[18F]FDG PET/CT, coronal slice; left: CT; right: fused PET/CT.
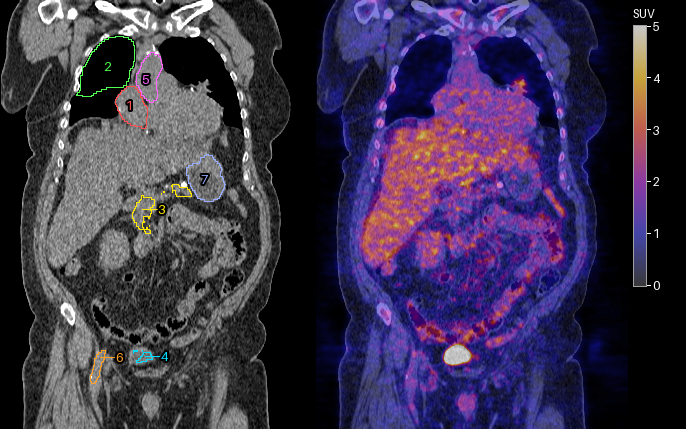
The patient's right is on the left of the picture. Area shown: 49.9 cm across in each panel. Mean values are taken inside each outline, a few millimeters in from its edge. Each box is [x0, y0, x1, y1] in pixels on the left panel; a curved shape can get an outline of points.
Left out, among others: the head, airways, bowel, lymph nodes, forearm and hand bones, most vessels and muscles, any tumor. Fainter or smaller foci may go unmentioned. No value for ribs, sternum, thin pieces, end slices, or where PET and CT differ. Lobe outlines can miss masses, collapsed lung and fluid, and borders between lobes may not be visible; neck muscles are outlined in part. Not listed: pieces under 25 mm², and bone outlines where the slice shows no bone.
The plane lies in the middle of the trunk.
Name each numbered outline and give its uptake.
1: right atrium, mean SUV 2.0, below the liver
2: upper lobe of the right lung, mean SUV 0.6, well below the liver
3: pancreas, mean SUV 1.6, below the liver
4: bladder, peak above the display maximum of SUV 5
5: aorta, mean SUV 1.7, below the liver
6: right external iliac or femoral artery, mean SUV 1.4, below the liver
7: stomach with its contents, mean SUV 1.4, below the liver
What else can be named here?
Right kidney: [99, 229, 128, 267]; mean SUV 2.2, below the liver
Liver: [47, 122, 205, 267]; mean SUV 2.7
Lower lobe of the left lung: [236, 126, 241, 128]
Lower lobe of the right lung: [71, 99, 117, 119]; mean SUV 0.3, well below the liver
Middle lobe of the right lung: outline 107,88 121,88 121,89 120,89 119,91 118,91 117,93 115,94 114,96 114,100 113,100 112,102 110,102 110,101 108,100 107,98 106,98 105,100 104,98 103,100 93,100 92,102 87,102 86,104 82,104 81,106 77,106 76,108 75,108 74,110 71,111 70,113 72,114 73,116 75,116 76,118 78,118 78,119 76,119 75,121 73,121 72,123 69,123 69,120 70,119 70,112 71,111 71,99 72,97 74,96 81,96 82,97 91,97 93,96 94,94 96,94 97,92 101,92 102,90 106,90; mean SUV 0.7, well below the liver
Upper lobe of the left lung: [159, 37, 240, 125]; mean SUV 0.5, well below the liver
Heart muscle: [163, 92, 220, 138]; mean SUV 1.8, below the liver
Left ventricle: [180, 97, 215, 132]; mean SUV 2.0, below the liver
Right ventricle: [147, 86, 187, 138]; mean SUV 2.0, below the liver
Right femoral vein: [104, 363, 109, 374]
Portal or splenic vein: outline 127,182 143,184 153,191 155,195 161,195 162,193 170,194 168,198 156,199 151,196 144,196 138,188 127,186
Pulmonary artery: [159, 73, 176, 87]; mean SUV 1.5, below the liver
Right iliopsoas muscle: [75, 320, 92, 366]; mean SUV 1.2
Right iliac bone: [60, 302, 74, 323]; mean SUV 1.7
Left clavicle: [171, 0, 212, 29]; mean SUV 1.4
Right clavicle: [122, 9, 148, 29] and [96, 0, 117, 12]; mean SUV 1.7
Right humerus: [38, 0, 62, 23]; mean SUV 1.1
Right scapula: [68, 7, 75, 18]
Sternum: [166, 22, 171, 31] and [152, 22, 155, 29]
Right ribs: [118, 24, 134, 35] and [100, 34, 107, 40] and [85, 49, 91, 55] and [76, 66, 81, 76] and [74, 79, 79, 91] and [63, 103, 69, 110] and [61, 120, 65, 126] and [59, 141, 62, 149] and [57, 157, 62, 166]
Left ribs: [191, 28, 199, 35] and [207, 39, 213, 44] and [220, 54, 225, 61] and [230, 73, 235, 80] and [237, 92, 242, 100] and [240, 109, 245, 119] and [244, 127, 248, 138] and [243, 152, 246, 160] and [244, 170, 249, 179]
On PET there is increased uptake at [127, 345, 154, 364], in or next to the bladder (peak above the display maximum of SUV 5).